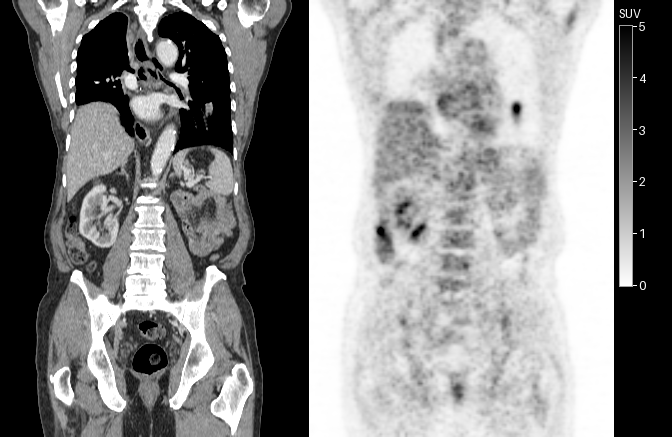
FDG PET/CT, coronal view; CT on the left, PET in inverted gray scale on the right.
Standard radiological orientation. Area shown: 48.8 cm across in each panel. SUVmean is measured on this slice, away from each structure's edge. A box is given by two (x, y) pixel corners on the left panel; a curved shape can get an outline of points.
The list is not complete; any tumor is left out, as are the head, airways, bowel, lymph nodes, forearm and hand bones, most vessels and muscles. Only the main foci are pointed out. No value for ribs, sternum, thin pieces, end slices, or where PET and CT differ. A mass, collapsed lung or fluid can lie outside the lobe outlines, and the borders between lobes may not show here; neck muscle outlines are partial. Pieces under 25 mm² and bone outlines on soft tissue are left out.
The plane lies in the middle of the trunk.
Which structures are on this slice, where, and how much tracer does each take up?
The right adrenal gland is at (117, 161)-(128, 179). Right kidney, (79, 186)-(118, 247) and (111, 189)-(116, 192), SUVmean 2.3. Liver, (67, 103)-(133, 200), SUVmean 2.1. The left lower lobe is at (181, 98)-(231, 153) and (180, 124)-(183, 134), SUVmean 0.5. Right lower lobe (75, 83)-(132, 134): SUVmean 0.7. Right middle lobe at (75, 79)-(80, 89) and (106, 79)-(113, 82). Left upper lobe (158, 11)-(228, 98): SUVmean 0.4. Right upper lobe, (76, 13)-(132, 87), SUVmean 0.4. Spleen, (205, 148)-(232, 194) and outline (187, 148) (196, 149) (191, 149) (185, 154) (181, 175) (178, 177) (173, 170) (172, 161) (178, 152), SUVmean 1.8. Left atrium (133, 96)-(160, 119): SUVmean 2.3. Aorta, (150, 126)-(175, 175) and (157, 41)-(177, 67), SUVmean 1.7. The portal and splenic vein is at (186, 174)-(202, 187) and (205, 176)-(210, 177). The pulmonary artery is at (170, 73)-(187, 85) and (126, 81)-(137, 89), SUVmean 1.8. Left gluteus medius, (210, 281)-(243, 359), SUVmean 0.8. Right gluteus medius, (52, 283)-(83, 365), SUVmean 0.8. Left gluteus minimus outline (208, 321) (219, 344) (228, 354) (226, 361) (219, 359) (211, 348) (206, 329): SUVmean 1.0. The right gluteus minimus is at (86, 326)-(88, 337). Left psoas (164, 206)-(198, 292): SUVmean 0.9. Right psoas (103, 212)-(132, 293): SUVmean 1.0. The right iliacus is at (87, 281)-(99, 292). The left ilium, acetabulum and ischium are at outline (211, 264) (214, 264) (216, 269) (225, 276) (224, 278) (217, 278) (210, 287) (202, 313) (203, 337) (212, 354) (212, 363) (206, 372) (191, 384) (181, 406) (172, 408) (169, 404) (169, 399) (176, 393) (180, 385) (183, 364) (185, 363) (192, 338) (188, 328) (182, 323) (182, 311) (186, 300) (189, 302) (200, 297) (206, 277) (206, 268), SUVmean 1.4. Right hip bone outline (73, 270) (81, 272) (83, 282) (92, 298) (96, 298) (98, 294) (104, 294) (102, 303) (111, 323) (102, 334) (102, 342) (113, 371) (116, 391) (124, 401) (124, 406) (121, 410) (112, 410) (103, 402) (98, 391) (98, 379) (87, 363) (93, 342) (91, 317) (86, 296) (79, 285) (70, 280): SUVmean 1.4. Sacrum, (103, 294)-(184, 322), SUVmean 1.4. The left clavicle is at (202, 0)-(212, 5). Right clavicle at (91, 0)-(96, 1). Left femur (211, 364)-(252, 434): SUVmean 1.0. Right femur (50, 366)-(72, 404): SUVmean 0.7. Left humerus (238, 0)-(268, 22): SUVmean 0.6. Right humerus, (37, 0)-(63, 14), SUVmean 0.6. The left scapula is at (238, 11)-(251, 27) and (218, 0)-(225, 10), SUVmean 1.1. Right scapula, (46, 0)-(67, 35) and outline (56, 73) (58, 73) (61, 93) (63, 98) (65, 99) (65, 106) (62, 106) (61, 99) (59, 98) (59, 92) (55, 80) and (75, 0)-(84, 5), SUVmean 1.3. The vertebrae (parts of 8 levels) are at (136, 0)-(163, 10) and (138, 11)-(158, 25) and (142, 26)-(154, 38) and (141, 184)-(154, 188) and (136, 195)-(157, 202) and (134, 206)-(163, 226) and (130, 229)-(165, 250) and (127, 253)-(163, 277) and (124, 274)-(165, 293), SUVmean 2.2. Right ribs: (113, 0)-(125, 8) and (134, 6)-(138, 14) and (89, 21)-(97, 27) and (76, 36)-(81, 42) and (72, 49)-(76, 57) and (72, 62)-(75, 70) and (70, 77)-(73, 87) and (70, 94)-(74, 102) and (70, 111)-(73, 121) and (66, 135)-(69, 151) and (63, 174)-(65, 187). Left ribs: (172, 0)-(190, 12) and (160, 8)-(164, 14) and (202, 21)-(214, 29) and (219, 34)-(224, 40) and (225, 47)-(229, 55) and (227, 62)-(231, 72) and (230, 83)-(234, 91) and (230, 99)-(234, 110) and (232, 120)-(235, 134) and (233, 148)-(236, 158) and (234, 182)-(237, 194).
On PET there is increased uptake at (89, 203)-(98, 213) and (103, 225)-(114, 235), in or next to the right kidney (brightest of these: peak above SUV 5, the top of the scale).
A focus of increased uptake lies in the left lung field, in or next to the left lower lobe, at (203, 103)-(211, 115); peak above SUV 5, the top of the scale.
There is also increased uptake at (68, 227)-(76, 239) (peak above SUV 5, the top of the scale).